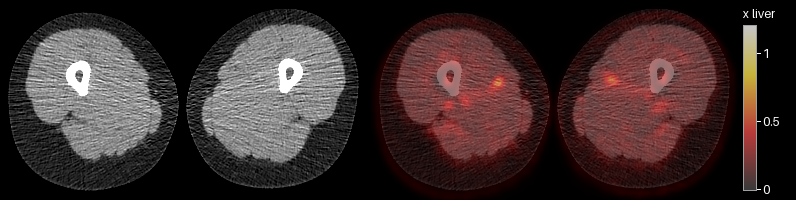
PET/CT with FDG, axial view; left: CT; right: fused PET/CT.
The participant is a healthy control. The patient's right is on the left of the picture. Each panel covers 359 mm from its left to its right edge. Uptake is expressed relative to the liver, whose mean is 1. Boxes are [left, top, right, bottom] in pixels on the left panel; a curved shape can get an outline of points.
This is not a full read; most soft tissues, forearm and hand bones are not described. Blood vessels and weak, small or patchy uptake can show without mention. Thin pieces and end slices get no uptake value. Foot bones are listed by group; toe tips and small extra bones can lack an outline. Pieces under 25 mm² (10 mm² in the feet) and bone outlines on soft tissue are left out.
Thigh level.
Anatomy and uptake:
Left femur: [278, 58, 302, 93]; about 0.2 x liver
Right femur: [66, 60, 90, 96]; about 0.2 x liver